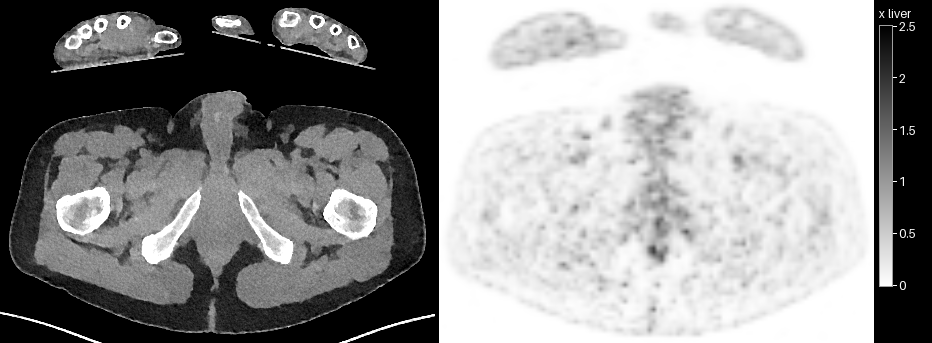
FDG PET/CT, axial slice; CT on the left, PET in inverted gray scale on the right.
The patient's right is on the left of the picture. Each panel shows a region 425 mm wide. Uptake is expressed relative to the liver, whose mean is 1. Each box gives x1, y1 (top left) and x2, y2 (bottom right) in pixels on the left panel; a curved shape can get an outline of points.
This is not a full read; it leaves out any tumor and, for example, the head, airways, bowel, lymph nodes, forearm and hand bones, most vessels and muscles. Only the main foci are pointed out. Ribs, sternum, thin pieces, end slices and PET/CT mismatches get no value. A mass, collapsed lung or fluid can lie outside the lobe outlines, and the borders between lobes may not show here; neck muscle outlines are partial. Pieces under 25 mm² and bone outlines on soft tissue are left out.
Pelvic level.
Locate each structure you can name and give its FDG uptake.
| Structure | Location | Uptake |
|---|---|---|
| left gluteus maximus | x1=240 y1=236 x2=389 y2=306 | mean uptake 0.2 times the liver's |
| right gluteus maximus | x1=40 y1=232 x2=190 y2=301 | mean uptake 0.3 times the liver's |
| left iliopsoas | x1=316 y1=170 x2=333 y2=194 | mean uptake 0.2 times the liver's |
| right iliopsoas | x1=103 y1=168 x2=122 y2=192 | mean uptake 0.2 times the liver's |
| left inferior pubic (ischiopubic) ramus and ischium | outline 238,192 252,201 270,229 291,241 288,262 281,263 267,256 260,238 241,209 | mean uptake 0.3 times the liver's |
| right inferior pubic (ischiopubic) ramus and ischium | outline 197,190 199,205 174,243 170,256 149,263 141,254 144,238 168,226 | mean uptake 0.4 times the liver's |
| left femur | x1=323 y1=189 x2=377 y2=239 | mean uptake 0.2 times the liver's |
| right femur | x1=55 y1=187 x2=110 y2=236 | mean uptake 0.2 times the liver's |